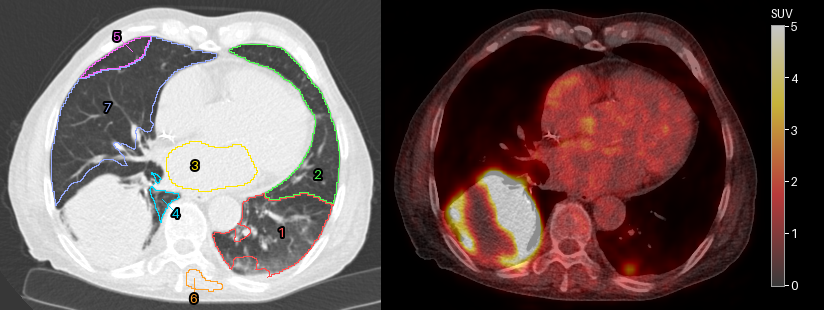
[18F]FDG PET/CT, axial slice (lung window); CT on the left, PET fused with CT on the right.
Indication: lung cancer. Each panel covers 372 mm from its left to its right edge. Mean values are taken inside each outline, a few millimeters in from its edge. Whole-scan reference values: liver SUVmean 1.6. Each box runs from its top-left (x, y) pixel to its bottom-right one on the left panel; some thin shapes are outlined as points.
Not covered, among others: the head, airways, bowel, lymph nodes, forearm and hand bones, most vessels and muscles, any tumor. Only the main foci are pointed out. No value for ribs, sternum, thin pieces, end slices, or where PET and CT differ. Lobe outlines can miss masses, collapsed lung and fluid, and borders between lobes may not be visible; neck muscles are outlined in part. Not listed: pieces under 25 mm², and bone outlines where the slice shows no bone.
Thoracic level.
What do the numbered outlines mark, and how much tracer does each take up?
1: left lower lobe, SUVmean 0.4, well below the liver
2: left upper lobe, SUVmean 0.3, well below the liver
3: left atrium, SUVmean 1.4, similar to the liver
4: right lower lobe
5: right upper lobe
6: left deep back muscles, SUVmean 1.0
7: right middle lobe, SUVmean 0.3, well below the liver
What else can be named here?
Myocardium: outline (280, 92) (291, 93) (304, 101) (310, 113) (308, 136) (301, 157) (287, 174) (262, 177) (260, 170) (279, 163) (288, 154) (299, 122) (297, 112) (287, 103) (278, 103) (251, 125) (238, 117) (238, 112); SUVmean 1.2, below the liver
Right atrium: (155, 70) to (205, 137); SUVmean 1.6, similar to the liver
Left ventricle: (228, 104) to (298, 171); SUVmean 1.5, similar to the liver
Right ventricle: (209, 67) to (284, 111); SUVmean 1.2, below the liver
Aorta: (200, 103) to (233, 139) and (209, 195) to (239, 231); SUVmean 1.4, similar to the liver
Right deep back muscles: (142, 266) to (174, 286); SUVmean 0.9
Sternum: (200, 37) to (218, 49)
Vertebrae (parts of two levels): (149, 204) to (214, 277) and (175, 274) to (182, 291); SUVmean 1.4
Right ribs: (46, 109) to (57, 149) and (45, 178) to (53, 216) and outline (60, 235) (73, 244) (74, 248) (84, 257) (94, 271) (85, 268) (68, 253) (68, 250) (61, 243) and (110, 261) to (144, 277)
Left ribs: (305, 58) to (318, 80) and (337, 123) to (347, 159) and (332, 186) to (344, 220) and outline (322, 238) (327, 238) (327, 240) (321, 251) (305, 268) (294, 274) (302, 265) (312, 247) and (228, 277) to (265, 291)
Increased uptake in the chest, right of the midline, next to a right rib covers (92, 168) to (157, 267) (peak above SUV 5, the top of the scale). Increased uptake in the chest, right of the midline, next to a right rib covers (60, 191) to (90, 253) (peak above SUV 5, the top of the scale). Focal uptake in the left lung field, at (241, 266) to (248, 273): peak SUV 3.0 in this picture.